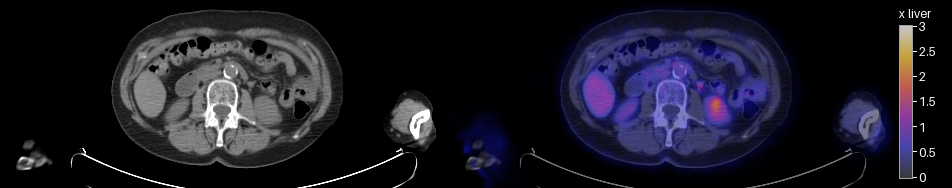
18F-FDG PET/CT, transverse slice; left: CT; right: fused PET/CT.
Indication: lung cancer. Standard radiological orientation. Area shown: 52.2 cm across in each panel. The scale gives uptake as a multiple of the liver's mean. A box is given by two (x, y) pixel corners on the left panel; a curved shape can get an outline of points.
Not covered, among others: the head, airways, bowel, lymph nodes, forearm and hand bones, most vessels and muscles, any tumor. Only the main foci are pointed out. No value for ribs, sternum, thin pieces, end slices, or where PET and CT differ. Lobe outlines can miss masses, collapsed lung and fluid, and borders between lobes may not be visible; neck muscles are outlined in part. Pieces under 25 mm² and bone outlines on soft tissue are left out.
Abdomen.
| Structure | Location | Uptake |
|---|---|---|
| left kidney | (255, 95)-(282, 125) | mean uptake 1.4 times the liver's |
| right kidney | (165, 98)-(188, 120) | - |
| liver | (133, 71)-(165, 116) | mean uptake on this slice 1.0 times the whole liver's mean |
| aorta | (223, 63)-(237, 78) | - |
| inferior vena cava | (205, 71)-(218, 79) | - |
| left deep back muscles | (226, 125)-(264, 154) | mean uptake 0.3 times the liver's |
| right deep back muscles | (171, 125)-(214, 153) | mean uptake 0.3 times the liver's |
| left psoas | (241, 91)-(255, 116) | - |
| right psoas | (192, 89)-(202, 115) | - |
| left humerus | (410, 110)-(428, 136) | - |
| vertebrae (parts of two levels) | (201, 80)-(254, 127) and (210, 118)-(231, 146) | mean uptake 0.6 times the liver's |